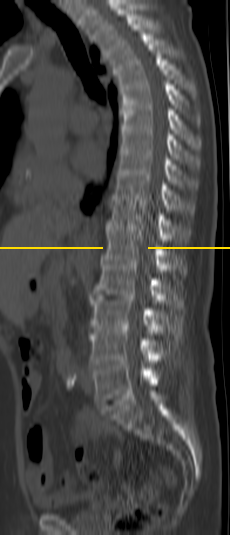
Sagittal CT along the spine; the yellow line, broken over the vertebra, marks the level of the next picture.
Level: L1.
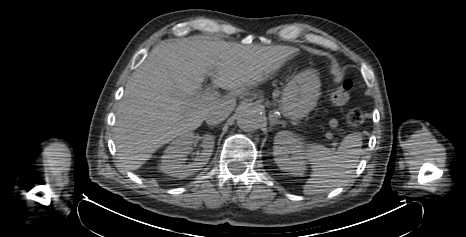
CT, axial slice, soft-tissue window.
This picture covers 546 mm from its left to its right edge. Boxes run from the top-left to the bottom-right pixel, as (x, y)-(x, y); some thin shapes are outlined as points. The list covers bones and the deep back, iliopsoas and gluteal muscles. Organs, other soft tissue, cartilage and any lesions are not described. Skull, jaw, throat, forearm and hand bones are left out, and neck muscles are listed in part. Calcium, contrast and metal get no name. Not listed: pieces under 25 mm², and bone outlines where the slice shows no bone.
| Structure | Location |
|---|---|
| L1 vertebra | (207, 135)-(259, 187) |
| left 8th rib | (373, 110)-(378, 121) |
| left 9th rib | (369, 136)-(374, 147) |
| left 10th rib | (357, 160)-(365, 173) |
| left 11th rib | (328, 188)-(342, 197) |
| left 12th rib | (287, 195)-(302, 200) |
| right 7th rib | (133, 54)-(140, 67) |
| right 8th rib | (116, 88)-(122, 98) |
| right 9th rib | (108, 113)-(114, 124) |
| right 10th rib | (108, 140)-(114, 153) |
| right 11th rib | (128, 173)-(140, 182) |
| right 12th rib | (167, 189)-(183, 193) |
| left humerus | (418, 163)-(442, 183) |
| right humerus | (26, 185)-(51, 204) |
| left deep back muscles | (239, 185)-(291, 212) |
| right deep back muscles | (182, 182)-(229, 206) |